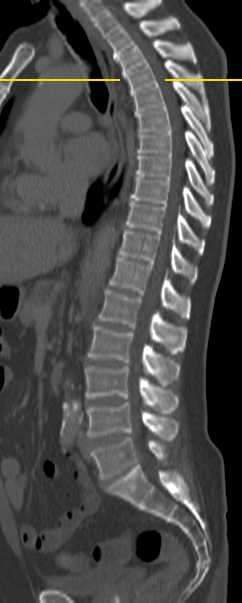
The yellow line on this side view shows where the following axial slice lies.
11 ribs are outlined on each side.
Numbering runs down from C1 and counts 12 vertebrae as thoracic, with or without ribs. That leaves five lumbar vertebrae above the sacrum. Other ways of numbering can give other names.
The line crosses the T4 vertebral body.
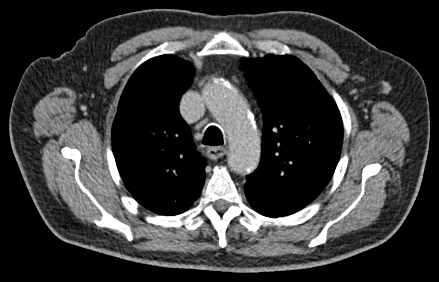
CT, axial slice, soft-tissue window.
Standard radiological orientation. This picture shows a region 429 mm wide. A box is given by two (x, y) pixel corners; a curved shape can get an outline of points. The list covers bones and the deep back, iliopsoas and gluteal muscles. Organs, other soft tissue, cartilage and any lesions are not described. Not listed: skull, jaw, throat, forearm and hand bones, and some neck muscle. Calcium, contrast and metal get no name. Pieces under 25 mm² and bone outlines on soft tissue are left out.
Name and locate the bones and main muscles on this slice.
On this slice:
- T4 vertebra: (205, 168)-(236, 201) and outline (205, 213) (212, 214) (219, 221) (226, 221) (231, 214) (239, 213) (227, 222) (224, 230) (224, 246) (220, 246) (219, 234)
- Part of T5: (240, 218)-(258, 230) and (187, 218)-(201, 229) and (223, 207)-(239, 217) and (205, 207)-(218, 218)
- Left 2nd rib: (281, 45)-(289, 53)
- Left 3rd rib: (333, 94)-(349, 133)
- Left 4th rib: (330, 157)-(346, 192)
- Left 5th rib: outline (240, 199) (247, 208) (270, 219) (288, 217) (313, 205) (317, 205) (317, 209) (311, 216) (295, 224) (270, 222) (259, 225) (241, 210)
- Right 2nd rib: (136, 43)-(169, 67)
- Right 3rd rib: (109, 151)-(118, 184)
- Right 4th rib: (122, 197)-(137, 213)
- Right 5th rib: outline (202, 199) (204, 200) (202, 209) (180, 226) (167, 226) (149, 221) (152, 217) (186, 213) (196, 208)
- Sternum: (199, 32)-(246, 55)
- Left scapula: outline (370, 164) (378, 164) (380, 167) (366, 179) (361, 197) (345, 215) (328, 228) (323, 242) (310, 245) (325, 226) (342, 214) (358, 197) (362, 188) (363, 169)
- Right scapula: outline (65, 147) (80, 153) (80, 182) (107, 213) (129, 227) (130, 239) (117, 229) (96, 223) (101, 213) (78, 184) (74, 161) (62, 153)
- Left deep back muscles: (227, 223)-(257, 244)
- Right deep back muscles: (184, 223)-(215, 242)